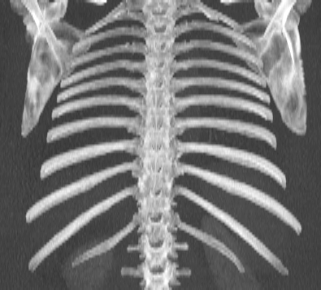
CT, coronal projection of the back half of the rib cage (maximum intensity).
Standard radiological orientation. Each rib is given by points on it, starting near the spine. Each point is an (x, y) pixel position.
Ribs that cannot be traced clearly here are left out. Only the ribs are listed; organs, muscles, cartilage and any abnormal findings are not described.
Right 1st rib: (129, 5)
Left 1st rib: (209, 16)
Right 2nd rib: (130, 15) (90, 30)
Left 2nd rib: (231, 22)
Right 3rd rib: (131, 31) (111, 33) (91, 41)
Left 3rd rib: (189, 25) (210, 26) (231, 33)
Right 4th rib: (131, 48) (110, 50) (89, 56)
Left 4th rib: (190, 45) (211, 45) (231, 50)
Right 5th rib: (130, 65) (109, 66) (88, 72)
Left 5th rib: (189, 63) (210, 63) (230, 67)
Right 6th rib: (129, 82) (108, 81) (87, 86)
Left 6th rib: (187, 82) (208, 81) (229, 84)
Right 7th rib: (129, 102) (108, 99) (87, 102)
Left 7th rib: (187, 101) (208, 100) (229, 102)
Right 8th rib: (129, 123) (108, 121) (87, 124)
Left 8th rib: (187, 123) (208, 121) (229, 125)
Right 9th rib: (128, 145) (107, 147) (86, 152)
Left 9th rib: (186, 147) (207, 149) (228, 154)
Right 10th rib: (128, 165) (107, 172) (86, 183)
Left 10th rib: (186, 169) (207, 176) (228, 185)
Right 11th rib: (127, 191) (106, 204) (86, 217)
Left 11th rib: (186, 192) (206, 205) (227, 220)
Right 12th rib: (128, 229) (108, 244) (87, 254)
Left 12th rib: (186, 227) (207, 239) (229, 253)